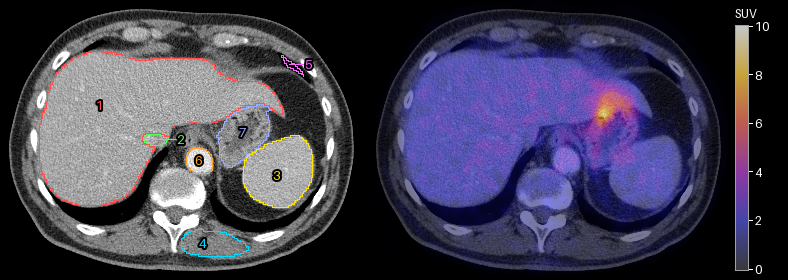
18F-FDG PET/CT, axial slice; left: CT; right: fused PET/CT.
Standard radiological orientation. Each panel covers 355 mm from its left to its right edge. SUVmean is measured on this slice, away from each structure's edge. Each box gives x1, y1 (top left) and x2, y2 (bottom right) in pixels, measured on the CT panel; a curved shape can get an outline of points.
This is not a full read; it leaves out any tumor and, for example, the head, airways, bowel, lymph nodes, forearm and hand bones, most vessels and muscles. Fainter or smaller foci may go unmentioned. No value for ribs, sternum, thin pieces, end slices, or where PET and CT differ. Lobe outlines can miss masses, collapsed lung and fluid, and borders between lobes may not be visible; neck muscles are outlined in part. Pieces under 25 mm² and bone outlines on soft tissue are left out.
Lower chest and upper abdomen.
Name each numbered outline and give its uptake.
1: liver, SUVmean about 2.2
2: inferior vena cava
3: spleen, SUVmean about 1.9
4: left deep back muscles, SUVmean about 0.6
5: left upper lobe
6: aorta, SUVmean about 2.5
7: stomach, SUVmean about 3.1; in or next to it: peak SUV 9.0 in this picture
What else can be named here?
Left lower lobe: outline 313,192 308,204 291,222 260,231 241,230 226,224 215,213 210,200 214,194 215,199 236,217 262,223 295,211
Right lower lobe: outline 163,149 166,149 166,154 149,178 145,199 129,219 114,224 89,224 76,219 58,204 56,200 78,208 106,208 122,203 135,193 149,164; SUVmean about 0.8
Right deep back muscles: x1=106 y1=225 x2=168 y2=251; SUVmean about 0.6
Vertebrae (parts of two levels): x1=152 y1=183 x2=205 y2=208 and x1=155 y1=212 x2=165 y2=216 and outline 153,215 165,218 175,226 183,218 187,220 197,218 197,225 180,232 173,250 169,232 153,219
Right ribs: x1=53 y1=52 x2=68 y2=68 and x1=38 y1=92 x2=45 y2=108 and x1=32 y1=131 x2=35 y2=151 and x1=39 y1=180 x2=54 y2=204 and x1=78 y1=225 x2=103 y2=234
Left ribs: x1=301 y1=60 x2=315 y2=76 and x1=323 y1=98 x2=329 y2=114 and x1=327 y1=138 x2=332 y2=159 and x1=310 y1=186 x2=325 y2=207 and x1=253 y1=231 x2=282 y2=240